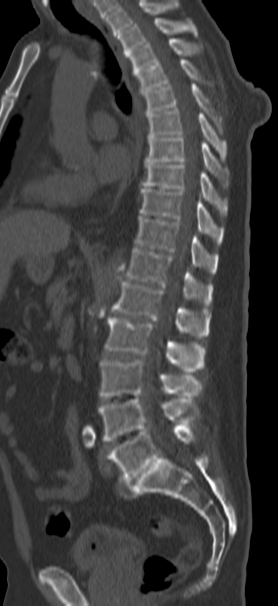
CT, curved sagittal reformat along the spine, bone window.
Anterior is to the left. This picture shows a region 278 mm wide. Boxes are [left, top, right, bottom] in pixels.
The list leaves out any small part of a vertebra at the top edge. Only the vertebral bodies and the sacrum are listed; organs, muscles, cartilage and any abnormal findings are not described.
T1 at [96, 0, 116, 13] (cut by the top edge). The T2 vertebra is at [107, 10, 130, 31]. T3 at [120, 28, 143, 50]. The T4 vertebra is at [129, 47, 153, 68]. The T5 vertebra is at [138, 65, 165, 89]. T6 at [144, 87, 174, 110]. The T7 vertebra is at [148, 111, 180, 134]. T8: [148, 138, 183, 161]. T9 at [148, 165, 183, 188]. T10 at [142, 189, 182, 218]. T11 at [137, 219, 176, 251]. T12: [129, 252, 169, 283]. The L1 vertebra is at [118, 283, 159, 315]. L2: [106, 318, 149, 353]. L3 at [100, 360, 141, 395]. L4: [100, 399, 144, 440]. L5 at [112, 432, 155, 476]. The sacrum and coccyx are at [131, 456, 236, 596].